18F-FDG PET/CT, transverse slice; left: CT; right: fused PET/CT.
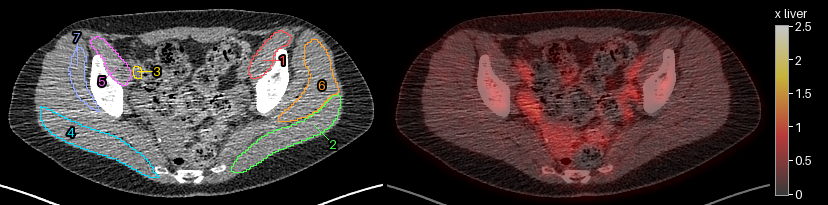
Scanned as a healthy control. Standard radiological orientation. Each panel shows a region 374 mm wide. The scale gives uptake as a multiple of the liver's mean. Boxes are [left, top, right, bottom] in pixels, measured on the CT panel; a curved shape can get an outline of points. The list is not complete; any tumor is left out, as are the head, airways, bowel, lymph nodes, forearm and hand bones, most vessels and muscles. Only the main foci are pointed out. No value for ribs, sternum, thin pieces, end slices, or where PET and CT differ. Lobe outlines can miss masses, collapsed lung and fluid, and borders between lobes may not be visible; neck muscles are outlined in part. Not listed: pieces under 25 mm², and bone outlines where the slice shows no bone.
Pelvic level.
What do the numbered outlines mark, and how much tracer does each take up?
1: left iliopsoas, mean uptake 0.3 times the liver's
2: left gluteus maximus, mean uptake 0.2 times the liver's
3: right external iliac vein
4: right gluteus maximus, mean uptake 0.2 times the liver's
5: right iliopsoas, mean uptake 0.3 times the liver's
6: left gluteus medius, mean uptake 0.2 times the liver's
7: right gluteus minimus, mean uptake 0.3 times the liver's
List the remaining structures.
Left external iliac artery: [242, 55, 250, 65]
Right external iliac artery: [128, 58, 136, 66]
Left external iliac vein: [237, 62, 247, 80]
Right gluteus medius: [39, 44, 81, 118]; mean uptake 0.3 times the liver's
Left gluteus minimus: [282, 46, 304, 105]; mean uptake 0.2 times the liver's
Left ilium: [256, 49, 287, 112]; mean uptake 0.5 times the liver's
Right ilium: [90, 55, 123, 117]; mean uptake 0.6 times the liver's
Coccyx or lowest sacrum: [170, 170, 203, 182] and [211, 166, 224, 172] and [156, 167, 167, 172]